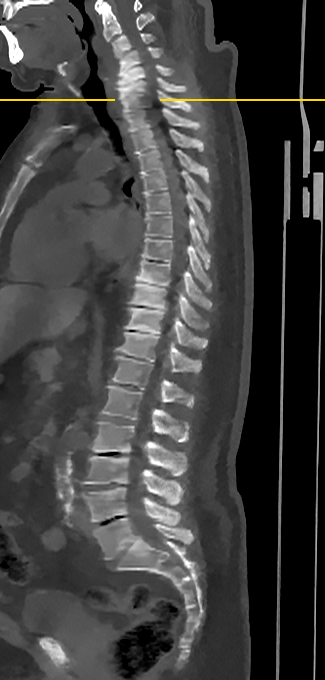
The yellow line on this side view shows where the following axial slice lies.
The slice is at C7.
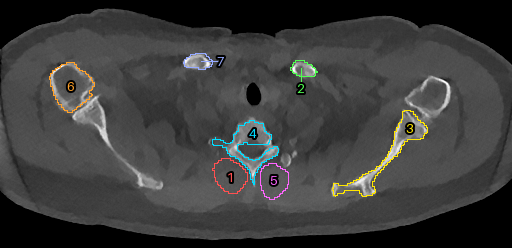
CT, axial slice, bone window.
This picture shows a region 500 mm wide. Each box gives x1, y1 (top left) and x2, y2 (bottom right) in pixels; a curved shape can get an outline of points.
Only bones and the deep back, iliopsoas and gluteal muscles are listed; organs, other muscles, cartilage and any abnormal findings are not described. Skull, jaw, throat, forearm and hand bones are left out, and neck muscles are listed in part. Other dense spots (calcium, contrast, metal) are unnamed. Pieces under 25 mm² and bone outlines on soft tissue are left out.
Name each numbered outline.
1: right deep back muscles
2: left clavicle
3: left scapula
4: C7 vertebra
5: left deep back muscles
6: right humerus
7: right clavicle
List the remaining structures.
Part of T1: x1=279 y1=153 x2=291 y2=167
Left humerus: x1=405 y1=76 x2=452 y2=126
Right scapula: outline 93,94 99,96 106,132 115,152 136,170 162,182 162,187 153,190 138,184 104,144 98,131 73,119 73,111